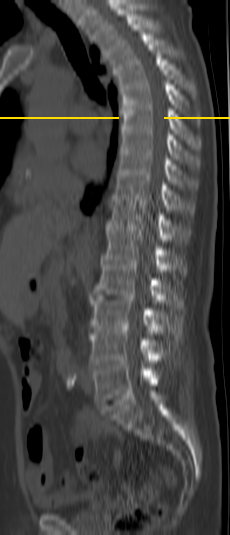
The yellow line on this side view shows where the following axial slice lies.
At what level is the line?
The slice is at T8.
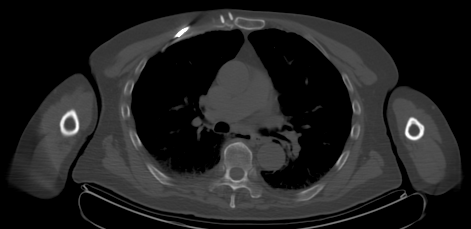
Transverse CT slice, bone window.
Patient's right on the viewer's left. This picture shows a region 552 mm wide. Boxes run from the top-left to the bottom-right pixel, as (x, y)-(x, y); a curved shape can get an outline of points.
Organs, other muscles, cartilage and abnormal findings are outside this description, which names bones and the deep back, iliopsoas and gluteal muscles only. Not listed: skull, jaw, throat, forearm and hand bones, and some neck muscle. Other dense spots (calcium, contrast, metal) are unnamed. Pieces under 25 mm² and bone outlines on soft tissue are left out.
Anatomy:
Part of T7: (230, 195)-(234, 207)
T8 vertebra: (209, 142)-(260, 197)
Left 3rd rib: (311, 39)-(327, 56)
Left 4th rib: (343, 75)-(352, 91)
Left 5th rib: (352, 102)-(360, 114)
Left 6th rib: (351, 125)-(359, 139)
Left 7th rib: (335, 151)-(348, 169)
Left 8th rib: (297, 184)-(323, 200)
Right 3rd rib: (174, 26)-(189, 41)
Right 4th rib: (135, 60)-(145, 73)
Right 5th rib: (124, 81)-(132, 95)
Right 6th rib: (122, 106)-(129, 118)
Right 7th rib: (130, 132)-(141, 149)
Right 8th rib: (148, 165)-(172, 185)
Sternum: (233, 17)-(264, 29)
Left humerus: (405, 117)-(424, 140)
Right humerus: (59, 109)-(79, 136)
Left deep back muscles: (237, 191)-(262, 206)
Right deep back muscles: (198, 187)-(228, 202)